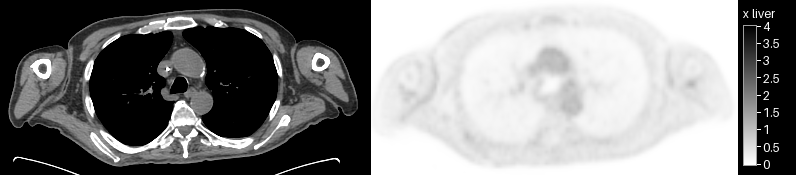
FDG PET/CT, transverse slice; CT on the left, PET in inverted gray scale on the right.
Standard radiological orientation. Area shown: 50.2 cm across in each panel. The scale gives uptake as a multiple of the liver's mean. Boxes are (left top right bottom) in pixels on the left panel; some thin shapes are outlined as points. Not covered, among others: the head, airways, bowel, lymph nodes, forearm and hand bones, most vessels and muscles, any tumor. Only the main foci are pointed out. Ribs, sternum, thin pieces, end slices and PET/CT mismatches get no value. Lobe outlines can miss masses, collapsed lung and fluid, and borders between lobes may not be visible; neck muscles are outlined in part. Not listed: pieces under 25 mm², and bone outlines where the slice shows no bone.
The slice passes through the chest.
Left lower lobe, (202 107 267 137), mean uptake 0.2 times the liver's. Right lower lobe, (106 113 170 145), mean uptake 0.2 times the liver's. The left upper lobe is at (184 28 275 112), mean uptake 0.2 times the liver's. Right upper lobe (90 34 173 126): mean uptake 0.2 times the liver's. The aorta is at (174 49 204 78) and (190 91 213 113), mean uptake 0.9 times the liver's. The left deep back muscles are at (189 140 211 154), mean uptake 0.5 times the liver's. Right deep back muscles, (157 141 181 155), mean uptake 0.5 times the liver's. Left humerus (312 53 329 70): mean uptake 0.3 times the liver's. The right humerus is at (31 59 51 78), mean uptake 0.3 times the liver's. Left scapula at outline 284,115 289,117 288,123 278,127 266,141 255,148 254,146 256,144 262,142 276,128. Right scapula outline 91,133 95,133 118,160 115,161 103,152 92,140: mean uptake 0.7 times the liver's. The sternum is at (163 16 196 29). The vertebrae (parts of two levels) are at (171 104 195 125) and (173 129 182 137) and (186 129 196 137) and (161 136 172 147) and (181 139 190 157) and (201 139 209 145), mean uptake 0.5 times the liver's. Right ribs: (103 34 120 47) and (85 60 92 79) and (85 97 93 116) and outline 170,122 173,129 158,145 134,153 127,153 114,147 101,133 101,131 110,135 128,148 135,149 149,144 167,128. Left ribs at (217 21 226 26) and (244 27 261 37) and (274 55 281 76) and (270 101 279 120) and outline 198,120 204,128 219,137 230,140 251,138 251,142 242,147 213,144 197,129.